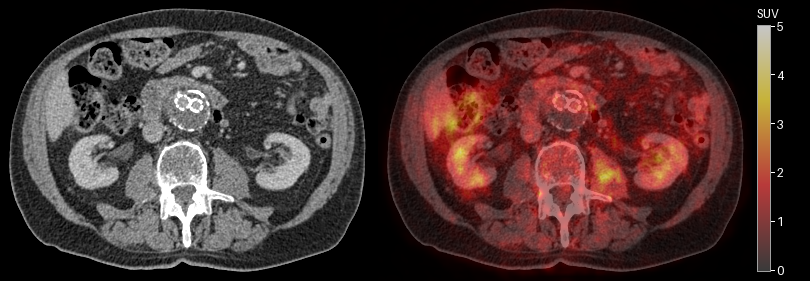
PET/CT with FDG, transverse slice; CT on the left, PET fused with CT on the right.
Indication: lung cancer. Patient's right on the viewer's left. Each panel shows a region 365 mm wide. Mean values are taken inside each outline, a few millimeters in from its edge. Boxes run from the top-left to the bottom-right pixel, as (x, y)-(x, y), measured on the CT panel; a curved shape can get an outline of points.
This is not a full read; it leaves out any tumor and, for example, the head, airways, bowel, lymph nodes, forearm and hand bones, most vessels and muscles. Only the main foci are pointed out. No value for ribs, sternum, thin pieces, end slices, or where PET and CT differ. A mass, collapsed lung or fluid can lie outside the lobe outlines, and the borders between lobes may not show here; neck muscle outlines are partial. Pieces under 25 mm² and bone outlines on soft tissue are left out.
Abdominal level.
The left kidney is at (255, 133)-(310, 189), SUVmean 2.0, above the liver. Right kidney, (69, 134)-(117, 189), SUVmean 2.3, above the liver. Liver (44, 71)-(73, 139): SUVmean 1.7. The aorta is at (166, 89)-(208, 130), SUVmean 1.2, below the liver. The inferior vena cava is at (143, 119)-(163, 142), SUVmean 1.4, below the liver. Left deep back muscles (195, 206)-(259, 250): SUVmean 0.8. The right deep back muscles are at (107, 213)-(177, 249), SUVmean 0.8. Left psoas, (214, 150)-(248, 196), SUVmean 2.4. Right psoas (126, 156)-(154, 199): SUVmean 0.9. The vertebrae (parts of two levels) are at (157, 142)-(233, 218) and outline (195, 200) (202, 212) (195, 213) (188, 222) (190, 244) (184, 245) (183, 222) (176, 215) (169, 213) (169, 206) (177, 203) (182, 215) (186, 217) (189, 206), SUVmean 1.4.